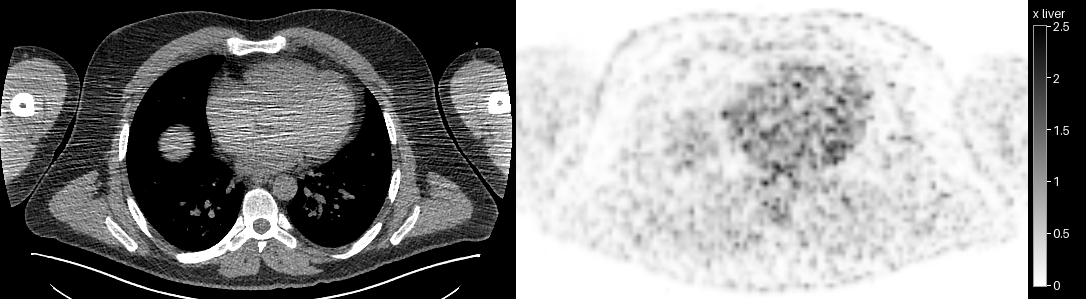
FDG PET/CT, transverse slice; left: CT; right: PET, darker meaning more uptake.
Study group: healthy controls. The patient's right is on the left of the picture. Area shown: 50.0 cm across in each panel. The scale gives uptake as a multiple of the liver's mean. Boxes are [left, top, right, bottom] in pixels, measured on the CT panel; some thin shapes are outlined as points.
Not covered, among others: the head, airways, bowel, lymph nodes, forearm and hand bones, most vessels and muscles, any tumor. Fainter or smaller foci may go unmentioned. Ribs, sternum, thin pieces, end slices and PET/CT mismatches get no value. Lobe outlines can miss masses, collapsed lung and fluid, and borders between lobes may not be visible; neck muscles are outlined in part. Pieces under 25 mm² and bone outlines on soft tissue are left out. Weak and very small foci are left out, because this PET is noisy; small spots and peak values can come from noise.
Thoracic level.
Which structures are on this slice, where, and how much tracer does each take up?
On this slice:
Lower lobe of the left lung: [288, 166, 389, 247]; about 0.4 x liver
Lower lobe of the right lung: [127, 147, 243, 251]; about 0.4 x liver
Middle lobe of the right lung: [127, 56, 225, 154]; about 0.2 x liver
Upper lobe of the left lung: [325, 87, 390, 175]; about 0.3 x liver
Heart muscle: outline 317,73 334,73 344,79 353,96 353,119 344,141 333,152 322,158 306,158 306,151 325,144 340,126 345,99 337,85 321,81 294,109 285,112 272,110 303,80; about 0.8 x liver
Left atrium: [237, 131, 300, 173]; about 1.0 x liver
Right atrium: [206, 85, 256, 150]; about 0.9 x liver
Left ventricle: [269, 82, 344, 152]; about 0.9 x liver
Right ventricle: [240, 60, 319, 113]; about 0.8 x liver
Aorta: [273, 175, 297, 200]; about 0.8 x liver
Left paraspinal muscles: [266, 241, 307, 267]; about 0.2 x liver
Right paraspinal muscles: [221, 241, 256, 270]; about 0.2 x liver
Left humerus: [488, 91, 510, 114]; about 0.3 x liver
Right humerus: [10, 93, 34, 116]; about 0.3 x liver
Left scapula: outline 416,207 418,208 418,213 413,225 398,242 393,243 391,241 392,236 413,214
Right scapula: outline 107,218 135,243 136,247 133,250 128,249 110,231 106,223; about 0.5 x liver
Sternum: [236, 39, 278, 54]
Vertebrae (parts of two levels): outline 257,188 273,197 277,208 276,226 290,234 296,246 288,246 276,236 255,238 251,235 236,249 229,249 235,236 246,229 244,196 and [258, 242, 265, 250]; about 0.8 x liver
Right ribs: [120, 127, 128, 159] and [129, 199, 151, 236] and outline 240,217 243,227 219,255 193,263 178,258 180,254 197,253 213,247 229,233
Left ribs: [385, 113, 396, 144] and [389, 171, 399, 203] and [279, 214, 290, 230] and outline 378,224 380,225 379,229 362,249 345,258 332,256 347,253